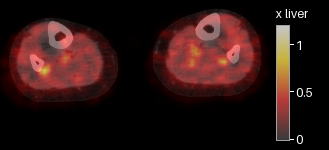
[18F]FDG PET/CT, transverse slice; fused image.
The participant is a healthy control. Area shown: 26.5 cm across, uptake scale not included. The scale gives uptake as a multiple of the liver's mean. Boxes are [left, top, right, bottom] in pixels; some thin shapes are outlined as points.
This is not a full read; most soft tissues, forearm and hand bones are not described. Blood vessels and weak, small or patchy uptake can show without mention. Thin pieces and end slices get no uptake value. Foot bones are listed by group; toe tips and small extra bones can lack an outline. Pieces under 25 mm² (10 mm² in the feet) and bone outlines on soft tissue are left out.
The slice passes through the lower legs.
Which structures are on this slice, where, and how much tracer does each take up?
Outlined structures:
- Left fibula: [227, 45, 239, 62]
- Right fibula: [30, 54, 43, 71]
- Left tibia: [196, 13, 219, 40]; mean uptake 0.2 times the liver's
- Right tibia: [48, 21, 72, 49]; mean uptake 0.2 times the liver's